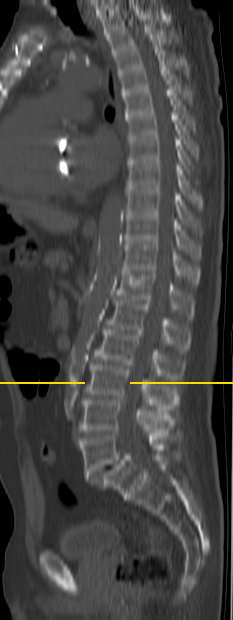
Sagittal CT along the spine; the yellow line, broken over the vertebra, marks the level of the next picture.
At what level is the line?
The slice is at L3.
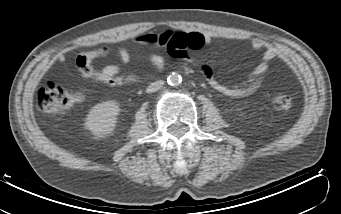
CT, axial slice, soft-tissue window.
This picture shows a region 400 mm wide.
Tissue areas on this L3 slice:
Subcutaneous fat: 154 cm²
Visceral fat: 210 cm², mean density -98 HU
Skeletal muscle: 179 cm², mean density 7 HU